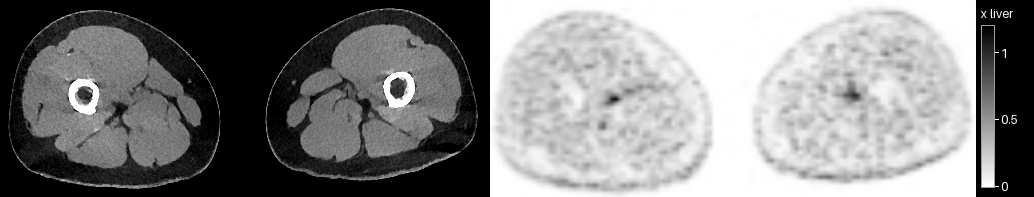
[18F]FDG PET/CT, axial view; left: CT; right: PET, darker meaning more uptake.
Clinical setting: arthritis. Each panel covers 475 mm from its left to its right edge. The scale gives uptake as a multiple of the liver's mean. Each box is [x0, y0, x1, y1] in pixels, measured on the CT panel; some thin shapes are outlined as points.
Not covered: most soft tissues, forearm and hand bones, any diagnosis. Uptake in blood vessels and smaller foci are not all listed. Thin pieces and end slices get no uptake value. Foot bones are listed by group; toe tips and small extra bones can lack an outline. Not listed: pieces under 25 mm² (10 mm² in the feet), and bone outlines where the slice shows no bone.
Thighs.
[{"structure": "left femur", "location": "[384, 70, 415, 106]", "uptake": "mean uptake 0.1 times the liver's"}, {"structure": "right femur", "location": "[68, 78, 99, 114]", "uptake": "mean uptake 0.1 times the liver's"}]